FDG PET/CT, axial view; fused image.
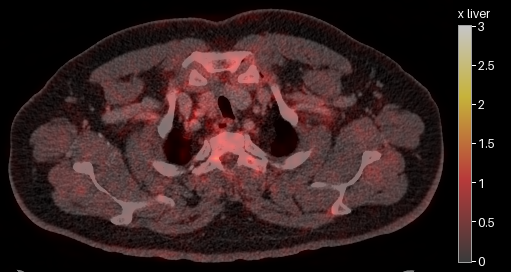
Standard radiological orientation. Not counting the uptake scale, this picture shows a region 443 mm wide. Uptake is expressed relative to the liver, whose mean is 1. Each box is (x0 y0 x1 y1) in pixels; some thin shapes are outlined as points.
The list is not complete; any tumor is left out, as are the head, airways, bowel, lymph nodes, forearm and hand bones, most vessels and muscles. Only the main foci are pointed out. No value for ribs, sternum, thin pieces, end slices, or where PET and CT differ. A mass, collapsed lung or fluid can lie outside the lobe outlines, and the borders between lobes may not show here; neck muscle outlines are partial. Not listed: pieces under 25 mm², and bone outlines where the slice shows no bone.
Lower neck and top of the chest.
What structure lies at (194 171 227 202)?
Right deep back muscles, mean uptake 0.3 times the liver's.
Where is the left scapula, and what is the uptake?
Outline 368,150 377,151 378,159 367,164 345,190 342,202 349,211 333,213 331,208 338,195 333,192 336,190 313,189 312,185 347,182 359,169 362,156; mean uptake 0.4 times the liver's.
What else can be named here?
Left upper lobe: (272 120 294 154)
Right thyroid lobe: (199 88 220 116)
Sternum: (193 52 248 72)
Left thyroid lobe: (221 85 250 109); mean uptake 0.3 times the liver's
Right clavicle: (187 69 206 85)
Right scapula: outline 77,162 89,162 97,183 112,196 118,195 116,197 122,201 142,205 132,213 129,222 112,221 121,212 120,205 110,196 107,198 105,192 101,193 87,174 76,171 74,164; mean uptake 0.2 times the liver's
Left deep back muscles: (237 169 265 199); mean uptake 0.3 times the liver's
Left clavicle: (238 64 260 82); mean uptake 0.7 times the liver's
Right ribs: (158 97 174 137) and (194 142 209 160) and (154 162 183 174)
Left ribs: (272 88 296 125) and (246 138 267 162) and (274 152 308 168)
Vertebrae (parts of two levels): (211 132 243 150) and (234 149 265 171) and (192 152 222 176); mean uptake 0.7 times the liver's
Right upper lobe: (166 131 188 162)